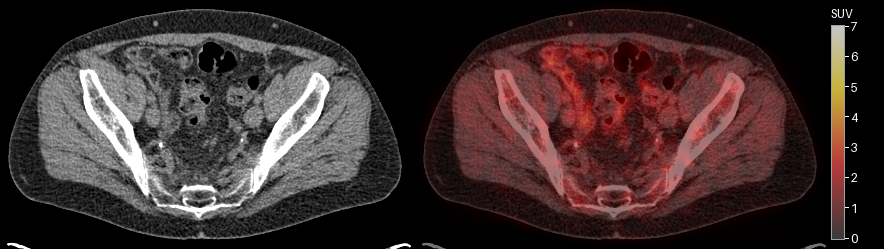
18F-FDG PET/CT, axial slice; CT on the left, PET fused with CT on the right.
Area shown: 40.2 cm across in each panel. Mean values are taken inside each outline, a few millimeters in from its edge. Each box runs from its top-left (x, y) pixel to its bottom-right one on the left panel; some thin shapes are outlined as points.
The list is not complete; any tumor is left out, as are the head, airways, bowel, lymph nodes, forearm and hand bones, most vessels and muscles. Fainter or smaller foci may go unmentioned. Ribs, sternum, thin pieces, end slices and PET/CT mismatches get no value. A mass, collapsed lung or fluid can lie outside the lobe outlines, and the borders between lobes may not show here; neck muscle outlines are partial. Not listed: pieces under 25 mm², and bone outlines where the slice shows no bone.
Pelvis.
[{"structure": "left iliac artery", "location": "(254, 93) to (262, 103)"}, {"structure": "right iliac artery", "location": "(146, 91) to (154, 103)"}, {"structure": "left iliac vein", "location": "(245, 105) to (262, 127)", "uptake": "SUVmean 1.4"}, {"structure": "right iliac vein", "location": "(145, 107) to (159, 126)"}, {"structure": "left gluteus maximus", "location": "outline (345, 154) (354, 154) (358, 161) (350, 177) (297, 190) (254, 212) (246, 210) (252, 201) (289, 174)", "uptake": "SUVmean 0.8"}, {"structure": "right gluteus maximus", "location": "outline (45, 147) (64, 151) (98, 170) (113, 174) (145, 196) (153, 210) (146, 212) (107, 190) (51, 172) (43, 156)", "uptake": "SUVmean 0.8"}, {"structure": "left gluteus medius", "location": "outline (352, 88) (358, 88) (367, 107) (361, 146) (325, 160) (283, 170) (295, 154) (327, 133) (345, 115)", "uptake": "SUVmean 1.1"}, {"structure": "right gluteus medius", "location": "outline (51, 77) (59, 81) (60, 106) (68, 120) (113, 159) (116, 166) (45, 143) (40, 130) (41, 90)", "uptake": "SUVmean 1.0"}, {"structure": "left gluteus minimus", "location": "outline (339, 82) (350, 85) (351, 89) (338, 116) (316, 140) (297, 146) (300, 137) (319, 121) (332, 87)", "uptake": "SUVmean 1.1"}, {"structure": "right gluteus minimus", "location": "outline (65, 71) (76, 76) (80, 103) (105, 134) (110, 146) (98, 143) (69, 112) (61, 76)", "uptake": "SUVmean 1.2"}, {"structure": "left iliopsoas", "location": "(262, 59) to (330, 115)", "uptake": "SUVmean 1.0"}, {"structure": "right iliopsoas", "location": "(80, 56) to (144, 118)", "uptake": "SUVmean 1.1"}, {"structure": "left ilium", "location": "outline (314, 73) (321, 74) (328, 84) (318, 118) (268, 168) (261, 186) (254, 192) (252, 174) (272, 128) (299, 100)", "uptake": "SUVmean 1.5"}, {"structure": "right ilium", "location": "outline (80, 70) (91, 70) (96, 74) (102, 89) (130, 122) (145, 168) (144, 186) (137, 183) (131, 167) (86, 110)", "uptake": "SUVmean 1.4"}, {"structure": "sacrum", "location": "outline (146, 168) (147, 175) (154, 176) (159, 186) (172, 196) (177, 196) (185, 185) (210, 185) (217, 194) (224, 196) (243, 179) (250, 179) (251, 174) (253, 190) (237, 206) (215, 207) (197, 217) (190, 210) (158, 206) (146, 190)", "uptake": "SUVmean 1.2"}]